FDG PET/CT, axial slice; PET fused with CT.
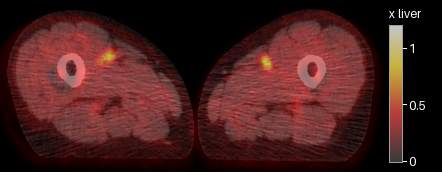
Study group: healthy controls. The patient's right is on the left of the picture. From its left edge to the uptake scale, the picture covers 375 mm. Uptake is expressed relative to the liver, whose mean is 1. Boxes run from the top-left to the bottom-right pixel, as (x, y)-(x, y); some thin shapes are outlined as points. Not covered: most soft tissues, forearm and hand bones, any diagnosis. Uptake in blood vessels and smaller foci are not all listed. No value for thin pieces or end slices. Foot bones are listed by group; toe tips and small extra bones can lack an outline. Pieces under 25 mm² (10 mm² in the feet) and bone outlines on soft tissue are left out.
Thigh level.
[{"structure": "left femur", "location": "(297, 54)-(325, 88)", "uptake": "mean uptake 0.3 times the liver's"}, {"structure": "right femur", "location": "(57, 53)-(84, 87)", "uptake": "mean uptake 0.2 times the liver's"}]